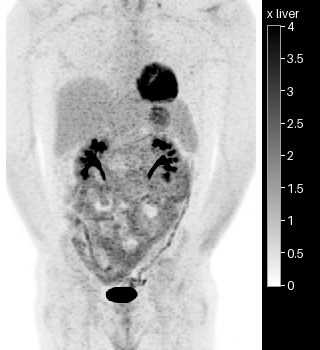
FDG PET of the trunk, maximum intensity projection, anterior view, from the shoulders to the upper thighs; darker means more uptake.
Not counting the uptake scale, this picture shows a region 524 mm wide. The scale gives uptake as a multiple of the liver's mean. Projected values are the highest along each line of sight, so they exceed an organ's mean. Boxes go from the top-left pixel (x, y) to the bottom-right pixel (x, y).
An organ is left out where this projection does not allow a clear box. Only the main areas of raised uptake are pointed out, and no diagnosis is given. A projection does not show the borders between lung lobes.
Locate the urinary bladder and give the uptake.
At (105, 277) to (138, 305); peak over 4 x liver, where the scale ends.
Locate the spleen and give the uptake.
At (149, 96) to (198, 153); projected value about 1.3 x the liver's mean.
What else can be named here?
Heart: (105, 53) to (177, 109); peak over 4 x liver, where the scale ends
Right kidney: (71, 132) to (116, 194); peak over 4 x liver, where the scale ends
Left kidney: (145, 129) to (186, 193); peak over 4 x liver, where the scale ends
Liver: (53, 76) to (176, 161); projected value about 1.3 x the liver's mean
Focal uptake over the left thyroid lobe, at (135, 0) to (145, 12): peak uptake 2.0 times the liver's mean. Focal uptake over the right thyroid lobe, at (121, 0) to (128, 8): peak uptake 1.9 times the liver's mean. Focal uptake at the level of the lower neck or upper chest, 16 cm left of the midline, at (206, 5) to (218, 12): peak uptake 1.9 times the liver's mean. Focal uptake in the chest, near the midline, at (131, 29) to (138, 35): peak uptake 1.9 times the liver's mean.
Further areas of uptake project over the abdomen or pelvis at (96, 235) to (158, 268), (161, 172) to (190, 211), (126, 205) to (139, 233), (84, 227) to (92, 254), (89, 214) to (109, 222) and (135, 231) to (149, 236); highest among them: peak uptake 3.0 times the liver's mean.